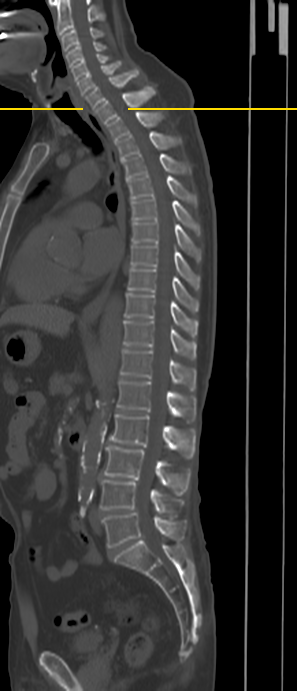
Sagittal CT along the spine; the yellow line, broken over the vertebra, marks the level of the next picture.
The slice is at T1.
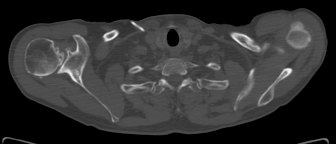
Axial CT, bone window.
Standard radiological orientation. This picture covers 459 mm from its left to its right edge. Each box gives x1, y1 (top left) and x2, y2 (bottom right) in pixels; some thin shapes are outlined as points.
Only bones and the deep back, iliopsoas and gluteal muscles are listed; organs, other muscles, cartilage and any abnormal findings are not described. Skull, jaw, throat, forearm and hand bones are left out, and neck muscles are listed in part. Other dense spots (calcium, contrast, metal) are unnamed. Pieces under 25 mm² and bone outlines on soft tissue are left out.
Part of C7 at x1=168 y1=58 x2=180 y2=60. T1 vertebra at x1=161 y1=62 x2=186 y2=75 and x1=176 y1=79 x2=187 y2=91 and x1=165 y1=83 x2=173 y2=90. Part of T2: x1=152 y1=79 x2=167 y2=94 and x1=185 y1=78 x2=200 y2=92. Left 1st rib: x1=206 y1=62 x2=219 y2=69 and x1=189 y1=64 x2=195 y2=66. The left 2nd rib is at x1=198 y1=79 x2=227 y2=89. The right 1st rib is at x1=129 y1=66 x2=143 y2=72 and x1=154 y1=65 x2=160 y2=69. Right 2nd rib: x1=122 y1=82 x2=155 y2=93. The left clavicle is at x1=230 y1=32 x2=260 y2=51. The right clavicle is at x1=103 y1=30 x2=118 y2=42. The left humerus is at x1=285 y1=21 x2=311 y2=50. Right humerus: x1=25 y1=38 x2=64 y2=77. The left scapula is at outline 283,68 292,68 293,70 275,85 272,98 265,104 258,105 257,102 261,94 and x1=260 y1=41 x2=286 y2=54 and outline 252,70 254,71 252,74 253,85 250,90 251,93 239,100 235,108 234,102 239,93 243,91 241,89 247,86 249,82 248,76. The right scapula is at outline 74,34 83,38 88,49 82,75 83,83 117,117 115,121 112,120 108,110 67,73 57,73 65,58 65,49 69,48 73,51 76,48. Left deep back muscles: x1=180 y1=89 x2=201 y2=110. Right deep back muscles at x1=150 y1=90 x2=172 y2=111.